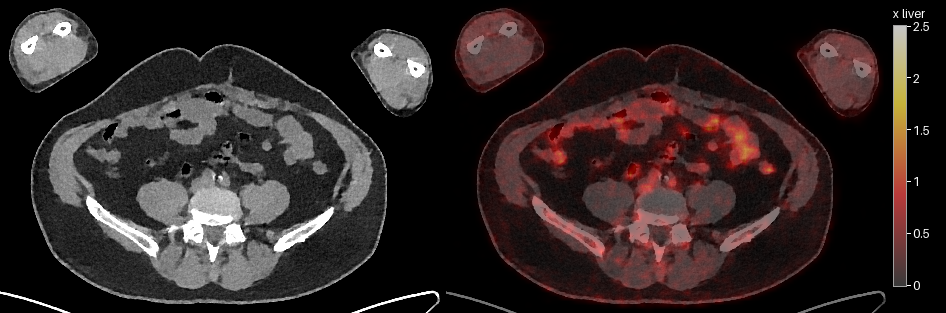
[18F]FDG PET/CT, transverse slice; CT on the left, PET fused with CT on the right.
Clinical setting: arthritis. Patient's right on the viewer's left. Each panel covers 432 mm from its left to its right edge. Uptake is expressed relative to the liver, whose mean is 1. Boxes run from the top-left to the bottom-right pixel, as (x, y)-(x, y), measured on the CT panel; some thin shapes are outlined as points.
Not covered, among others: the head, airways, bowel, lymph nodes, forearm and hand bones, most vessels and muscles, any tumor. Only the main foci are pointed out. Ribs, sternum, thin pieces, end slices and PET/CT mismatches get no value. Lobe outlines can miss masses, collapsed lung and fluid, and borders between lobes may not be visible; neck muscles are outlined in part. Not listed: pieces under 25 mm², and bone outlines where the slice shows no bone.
Level of the iliac crests.
[{"structure": "left common iliac artery", "location": "(218, 174)-(231, 185)"}, {"structure": "right common iliac artery", "location": "(201, 169)-(214, 181)"}, {"structure": "left common iliac vein", "location": "(204, 182)-(214, 185)"}, {"structure": "right common iliac vein", "location": "(192, 179)-(203, 190)"}, {"structure": "left deep back muscles", "location": "(221, 245)-(274, 287)", "uptake": "mean uptake 0.2 times the liver's"}, {"structure": "right deep back muscles", "location": "(159, 245)-(208, 285)", "uptake": "mean uptake 0.2 times the liver's"}, {"structure": "right gluteus medius", "location": "(98, 225)-(140, 253)"}, {"structure": "left psoas", "location": "(243, 182)-(286, 219)", "uptake": "mean uptake 0.1 times the liver's"}, {"structure": "right psoas", "location": "(139, 182)-(186, 221)", "uptake": "mean uptake 0.1 times the liver's"}, {"structure": "right iliacus", "location": "(130, 222)-(145, 228)"}, {"structure": "left ilium", "location": "outline (331, 207) (335, 208) (332, 217) (321, 227) (304, 240) (281, 252) (274, 252) (274, 245) (280, 237) (313, 221)", "uptake": "mean uptake 0.3 times the liver's"}, {"structure": "right ilium", "location": "outline (87, 196) (94, 198) (114, 219) (150, 237) (158, 248) (155, 256) (148, 255) (126, 235) (93, 217) (85, 204)", "uptake": "mean uptake 0.5 times the liver's"}, {"structure": "vertebrae (parts of two levels)", "location": "outline (191, 208) (202, 213) (232, 216) (232, 220) (215, 226) (200, 223) (203, 232) (194, 233) (187, 241) (181, 230) (168, 232) (170, 227) (193, 220) and (225, 224)-(244, 241) and (193, 234)-(201, 241) and (227, 234)-(235, 243) and (207, 242)-(218, 261)", "uptake": "mean uptake 0.3 times the liver's"}]